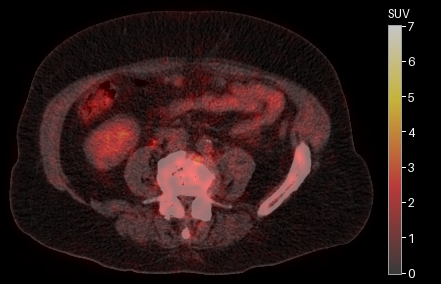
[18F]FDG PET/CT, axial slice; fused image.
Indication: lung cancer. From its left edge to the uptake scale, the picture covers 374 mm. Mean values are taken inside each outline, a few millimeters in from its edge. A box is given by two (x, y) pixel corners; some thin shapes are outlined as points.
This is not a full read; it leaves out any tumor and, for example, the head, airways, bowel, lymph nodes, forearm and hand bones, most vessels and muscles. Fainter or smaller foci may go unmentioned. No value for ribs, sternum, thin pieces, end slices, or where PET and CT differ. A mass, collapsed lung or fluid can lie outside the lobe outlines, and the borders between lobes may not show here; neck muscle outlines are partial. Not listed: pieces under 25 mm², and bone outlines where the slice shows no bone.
Level of the iliac crests.
The right kidney is at (83, 115)-(139, 168), SUVmean 2.0. The aorta is at (195, 138)-(211, 153). The inferior vena cava is at (168, 140)-(185, 149). Left deep back muscles (192, 214)-(250, 248): SUVmean 0.6. Right deep back muscles (117, 209)-(179, 245): SUVmean 0.6. Left psoas, (220, 149)-(251, 196), SUVmean 0.8. The right psoas is at (123, 146)-(154, 193), SUVmean 0.6. Left ilium outline (300, 141) (307, 144) (310, 152) (308, 173) (270, 213) (259, 216) (260, 204) (275, 194) (288, 177): SUVmean 1.4. Vertebrae (parts of two levels) (145, 152)-(230, 219) and (165, 204)-(182, 219) and (192, 207)-(205, 219) and (182, 229)-(188, 237): SUVmean 1.3.